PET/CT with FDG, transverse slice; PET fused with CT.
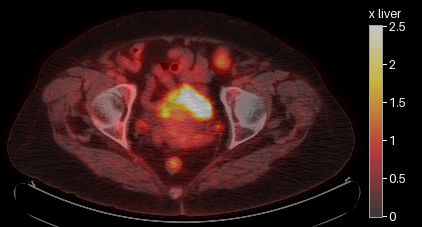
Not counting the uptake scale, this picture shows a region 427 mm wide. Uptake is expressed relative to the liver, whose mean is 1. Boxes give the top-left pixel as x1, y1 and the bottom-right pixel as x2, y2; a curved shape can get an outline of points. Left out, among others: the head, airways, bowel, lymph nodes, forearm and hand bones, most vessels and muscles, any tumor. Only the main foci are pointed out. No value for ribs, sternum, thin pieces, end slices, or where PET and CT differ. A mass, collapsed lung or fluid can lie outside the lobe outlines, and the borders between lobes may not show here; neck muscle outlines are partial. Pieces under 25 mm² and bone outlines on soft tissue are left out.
The slice passes through the pelvis.
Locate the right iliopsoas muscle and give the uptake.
At x1=83 y1=70 x2=114 y2=86; about 0.4 x liver.
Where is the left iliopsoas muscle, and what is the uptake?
At x1=245 y1=74 x2=278 y2=91; about 0.3 x liver.
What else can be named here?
Left gluteus minimus: x1=270 y1=93 x2=289 y2=129
Right gluteus maximus: outline 64,141 126,158 153,179 156,190 152,193 138,191 96,172 66,150; about 0.4 x liver
Left iliac bone and acetabulum: x1=221 y1=87 x2=265 y2=148; about 0.3 x liver
Bladder: x1=164 y1=102 x2=199 y2=121; peak above the display maximum of 2.5 x liver
Left external iliac or femoral artery: x1=242 y1=76 x2=249 y2=82
Right external iliac or femoral vein: x1=116 y1=75 x2=125 y2=83
Right femur: x1=91 y1=92 x2=121 y2=123; about 0.3 x liver
Right gluteus minimus: x1=70 y1=91 x2=93 y2=131
Left femur: x1=234 y1=94 x2=265 y2=125; about 0.1 x liver
Left external iliac or femoral vein: x1=231 y1=80 x2=241 y2=86
Coccyx or lowest sacrum: x1=170 y1=188 x2=180 y2=197
Left gluteus medius: x1=282 y1=96 x2=309 y2=140; about 0.3 x liver
Right iliac bone and acetabulum: x1=95 y1=84 x2=135 y2=148; about 0.5 x liver
Right gluteus medius: x1=48 y1=93 x2=80 y2=139; about 0.3 x liver
Left gluteus maximus: x1=199 y1=143 x2=291 y2=190; about 0.3 x liver
Right external iliac or femoral artery: x1=107 y1=70 x2=115 y2=76
Increased uptake in or close to the bladder lies at x1=174 y1=88 x2=210 y2=117; peak above the display maximum of 2.5 x liver.